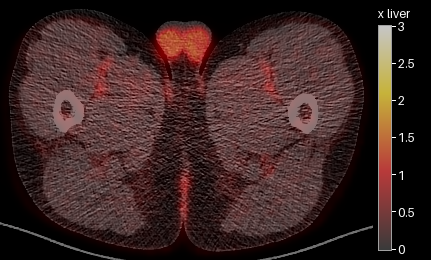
FDG PET/CT, axial view; fused image.
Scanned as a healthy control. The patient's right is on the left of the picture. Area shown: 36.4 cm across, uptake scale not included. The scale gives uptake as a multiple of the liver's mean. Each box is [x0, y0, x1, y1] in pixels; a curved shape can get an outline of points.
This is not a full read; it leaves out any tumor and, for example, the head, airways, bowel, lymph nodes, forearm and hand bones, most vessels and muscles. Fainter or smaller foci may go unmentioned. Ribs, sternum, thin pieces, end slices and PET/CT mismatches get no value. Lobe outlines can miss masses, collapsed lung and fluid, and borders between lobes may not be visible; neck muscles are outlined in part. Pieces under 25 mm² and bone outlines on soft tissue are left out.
Upper thighs.
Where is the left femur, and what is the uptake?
At [288, 93, 318, 133]; mean uptake 0.3 times the liver's.
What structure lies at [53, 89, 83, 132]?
Right femur, mean uptake 0.3 times the liver's.
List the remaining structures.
Left gluteus maximus: [227, 146, 320, 231]; mean uptake 0.2 times the liver's
Right gluteus maximus: [48, 149, 139, 230]; mean uptake 0.2 times the liver's